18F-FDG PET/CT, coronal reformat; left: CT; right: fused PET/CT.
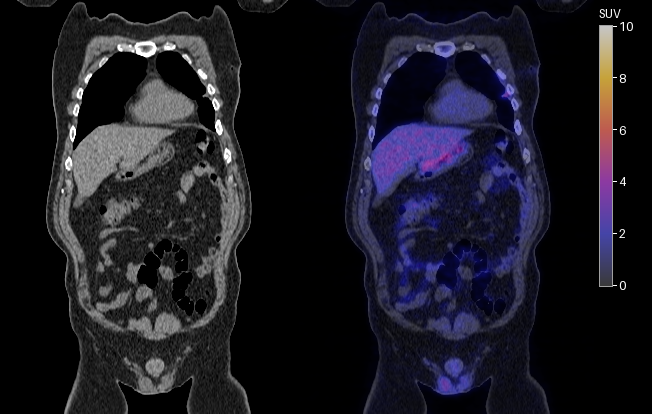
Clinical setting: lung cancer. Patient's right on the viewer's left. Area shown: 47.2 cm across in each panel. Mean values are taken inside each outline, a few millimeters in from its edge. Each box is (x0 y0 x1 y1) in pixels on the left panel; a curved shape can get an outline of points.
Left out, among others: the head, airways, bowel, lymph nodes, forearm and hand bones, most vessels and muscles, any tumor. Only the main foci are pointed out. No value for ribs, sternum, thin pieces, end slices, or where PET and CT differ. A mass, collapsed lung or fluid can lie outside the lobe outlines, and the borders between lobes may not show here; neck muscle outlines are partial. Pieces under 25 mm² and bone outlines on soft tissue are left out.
The plane lies in the front part of the trunk.
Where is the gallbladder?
At (74 197 83 205).
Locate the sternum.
At (134 41 155 57).
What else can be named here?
Left ventricle: (172 99 187 115)
Myocardium: (163 94 193 119); SUVmean 1.2
Right middle lobe: (74 90 132 143); SUVmean 0.3
Left upper lobe: outline 162,52 176,52 195,73 204,88 204,98 211,103 214,130 200,121 199,105 196,99 183,93 178,87 165,80 158,72 156,62 158,54; SUVmean 0.4
Stomach: outline 162,142 167,142 173,146 173,154 167,162 146,169 132,179 127,179 126,181 116,179 115,174 119,170 129,169 137,163 145,163 150,152; SUVmean 1.9; within 1 cm of its outline or inside it: peak SUV 4.3 in this picture
Left ribs: (183 54 190 63) and (198 69 206 78) and (207 84 214 93) and (212 99 218 110) and (215 120 221 134) and (224 148 230 162)
Right upper lobe: (84 52 145 93); SUVmean 0.3
Right ribs: (99 58 106 66) and (85 75 90 83) and (77 88 82 98) and (73 105 78 115) and (69 127 75 139) and (65 155 70 168)
Liver: (73 126 173 196); SUVmean 2.5
Right ventricle: (133 79 173 125); SUVmean 1.3